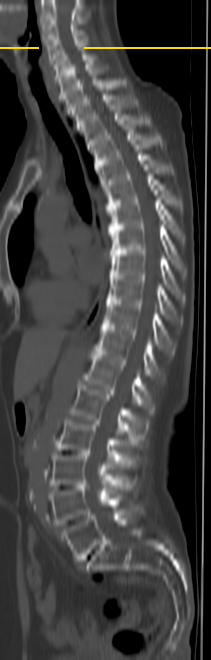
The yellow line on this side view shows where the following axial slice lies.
The line crosses the C4 vertebral body.
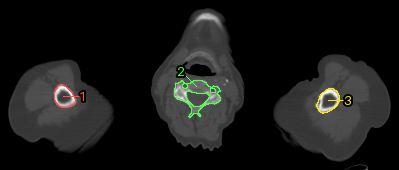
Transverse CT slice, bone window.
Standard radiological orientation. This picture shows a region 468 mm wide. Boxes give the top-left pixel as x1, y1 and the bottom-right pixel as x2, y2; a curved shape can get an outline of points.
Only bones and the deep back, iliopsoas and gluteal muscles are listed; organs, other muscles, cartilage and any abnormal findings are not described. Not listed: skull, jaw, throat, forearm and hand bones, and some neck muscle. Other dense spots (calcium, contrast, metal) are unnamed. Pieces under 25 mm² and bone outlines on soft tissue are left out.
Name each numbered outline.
1: right humerus
2: C4 vertebra
3: left humerus